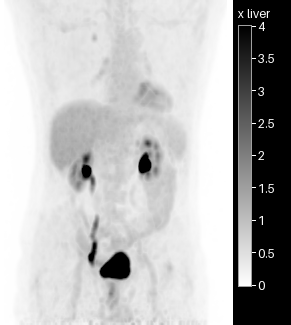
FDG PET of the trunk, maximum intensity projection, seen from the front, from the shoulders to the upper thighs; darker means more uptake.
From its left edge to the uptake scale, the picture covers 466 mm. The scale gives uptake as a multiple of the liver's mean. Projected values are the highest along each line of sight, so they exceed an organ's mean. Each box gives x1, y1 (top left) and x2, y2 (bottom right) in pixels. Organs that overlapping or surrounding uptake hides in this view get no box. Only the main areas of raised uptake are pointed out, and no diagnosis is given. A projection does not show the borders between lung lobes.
| Structure | Location | Uptake |
|---|---|---|
| heart | x1=104 y1=72 x2=173 y2=118 | peak uptake 1.7 times the liver's mean |
| liver | x1=48 y1=100 x2=150 y2=178 | projected value about 1.1 x the liver's mean |
| spleen | x1=156 y1=117 x2=186 y2=170 | projected value about 0.7 x the liver's mean |
| left kidney | x1=135 y1=137 x2=164 y2=185 | peak above 4 times the liver's mean, the top of the scale |
| right kidney | x1=64 y1=150 x2=93 y2=193 | peak above 4 times the liver's mean, the top of the scale |
| urinary bladder | x1=97 y1=249 x2=131 y2=280 | peak above 4 times the liver's mean, the top of the scale |
Further areas of uptake project over the abdomen or pelvis at x1=87 y1=239 x2=97 y2=265 and x1=92 y1=219 x2=97 y2=232; brightest of these: peak above 4 times the liver's mean, the top of the scale.